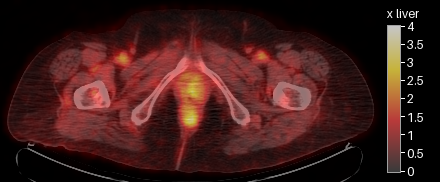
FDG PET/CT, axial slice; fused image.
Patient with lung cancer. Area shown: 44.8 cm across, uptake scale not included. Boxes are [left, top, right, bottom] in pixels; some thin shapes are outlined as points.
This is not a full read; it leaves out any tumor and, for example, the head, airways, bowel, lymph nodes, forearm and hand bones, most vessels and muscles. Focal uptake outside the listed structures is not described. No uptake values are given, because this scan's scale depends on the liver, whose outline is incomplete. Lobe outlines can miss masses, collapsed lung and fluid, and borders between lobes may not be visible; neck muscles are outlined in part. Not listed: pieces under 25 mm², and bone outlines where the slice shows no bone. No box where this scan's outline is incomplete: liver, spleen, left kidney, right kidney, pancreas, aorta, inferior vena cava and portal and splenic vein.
The slice passes through the pelvis.
Left gluteus maximus: [226, 113, 311, 154]. The right gluteus maximus is at [60, 110, 140, 149]. The left iliopsoas is at [268, 63, 286, 82]. Right iliopsoas at [96, 64, 113, 82]. Left ischium and pubic bone at outline 199,59 220,78 232,96 247,110 249,120 246,124 241,125 232,117 220,89 196,66. Right ischium and pubic bone: outline 183,58 187,59 188,65 160,91 148,118 138,125 135,124 131,119 132,111. The left femur is at [273, 81, 310, 109]. Right femur: [74, 80, 109, 109].